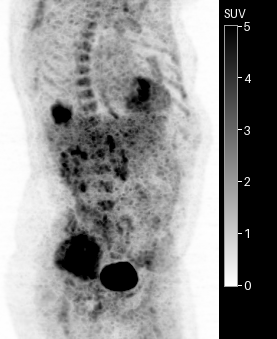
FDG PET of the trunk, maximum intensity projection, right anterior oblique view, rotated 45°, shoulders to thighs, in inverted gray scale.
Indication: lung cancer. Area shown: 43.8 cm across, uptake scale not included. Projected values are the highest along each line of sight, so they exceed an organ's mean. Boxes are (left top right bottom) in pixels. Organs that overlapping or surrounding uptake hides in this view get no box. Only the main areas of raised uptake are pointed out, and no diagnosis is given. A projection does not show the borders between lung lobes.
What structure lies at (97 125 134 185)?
Left kidney, peak above the display maximum of SUV 5.
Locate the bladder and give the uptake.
At (95 260 139 297); peak above the display maximum of SUV 5.
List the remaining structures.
Heart: (100 67 175 119); peak above the display maximum of SUV 5
Right kidney: (52 135 95 201); peak above the display maximum of SUV 5
A focus of increased uptake lies in the lower chest or upper abdomen, right of the midline, at (50 102 73 125); peak above the display maximum of SUV 5. There is a focus of increased uptake in the lower neck, left of the midline (SUV up to 4.3 here), at (122 2 128 12).
There is also increased uptake at (54 231 101 281) on this projection (peak above the display maximum of SUV 5).